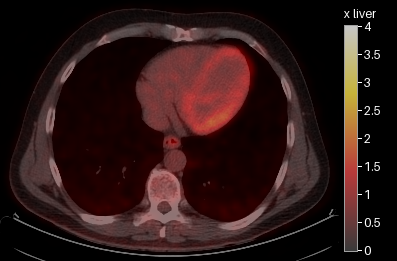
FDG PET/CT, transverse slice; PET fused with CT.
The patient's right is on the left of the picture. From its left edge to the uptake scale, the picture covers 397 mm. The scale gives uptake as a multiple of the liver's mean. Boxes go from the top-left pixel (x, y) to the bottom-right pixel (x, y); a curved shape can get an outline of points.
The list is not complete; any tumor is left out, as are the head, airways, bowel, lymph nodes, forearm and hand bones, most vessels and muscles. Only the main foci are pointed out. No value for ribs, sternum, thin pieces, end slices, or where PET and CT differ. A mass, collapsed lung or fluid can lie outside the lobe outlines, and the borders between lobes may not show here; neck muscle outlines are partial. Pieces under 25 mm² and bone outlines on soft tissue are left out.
The slice passes through the chest.
Lower lobe of the left lung, (181, 113) to (287, 219), about 0.3 x liver. Lower lobe of the right lung (53, 110) to (162, 214): about 0.3 x liver. Middle lobe of the right lung, (56, 37) to (169, 116), about 0.2 x liver. Upper lobe of the left lung (226, 39) to (285, 119): about 0.2 x liver. Heart muscle outline (223, 49) (234, 49) (245, 58) (250, 72) (249, 89) (239, 110) (227, 123) (216, 130) (198, 133) (179, 115) (177, 101) (202, 64): about 1.1 x liver. Right atrium, (136, 80) to (172, 125), about 0.7 x liver. Left ventricle (185, 55) to (243, 124): about 0.9 x liver. The right ventricle is at (147, 46) to (219, 101), about 0.7 x liver. Aorta, (163, 150) to (186, 171), about 0.6 x liver. IVC at (143, 112) to (168, 130). Left paraspinal muscles (167, 223) to (210, 239): about 0.4 x liver. Right paraspinal muscles (117, 221) to (158, 237): about 0.3 x liver. Sternum: (172, 28) to (193, 40). The vertebrae (parts of two levels) are at (133, 171) to (190, 225) and (160, 228) to (164, 236), about 0.7 x liver. Right ribs at (98, 37) to (105, 43) and (61, 62) to (74, 82) and (46, 109) to (54, 133) and (50, 159) to (61, 186) and (80, 214) to (114, 223). Left ribs at (251, 42) to (265, 55) and (281, 79) to (290, 100) and (286, 123) to (293, 146) and (275, 162) to (286, 188) and outline (261, 208) (261, 213) (245, 226) (229, 229) (220, 227) (223, 224) (237, 222).